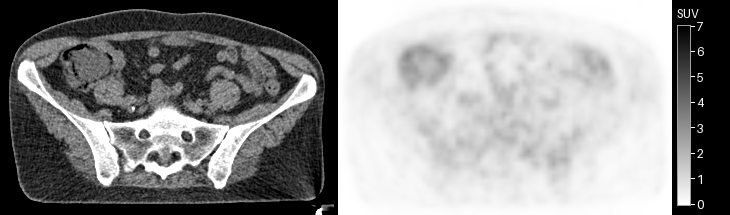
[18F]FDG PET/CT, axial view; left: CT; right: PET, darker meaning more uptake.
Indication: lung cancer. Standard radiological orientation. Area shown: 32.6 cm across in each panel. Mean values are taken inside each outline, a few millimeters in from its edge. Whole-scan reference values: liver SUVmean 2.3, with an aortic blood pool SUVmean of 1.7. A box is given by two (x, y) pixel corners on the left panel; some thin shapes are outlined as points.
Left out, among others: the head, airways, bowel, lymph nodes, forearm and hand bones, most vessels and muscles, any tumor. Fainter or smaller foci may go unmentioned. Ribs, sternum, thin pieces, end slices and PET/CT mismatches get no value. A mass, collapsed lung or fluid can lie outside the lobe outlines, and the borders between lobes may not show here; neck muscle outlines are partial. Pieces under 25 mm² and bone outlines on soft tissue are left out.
Pelvis.
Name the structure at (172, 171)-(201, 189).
Left deep back muscles, SUVmean about 0.6.
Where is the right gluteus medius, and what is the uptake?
Outline (29, 91) (83, 136) (91, 150) (91, 158) (78, 157) (47, 129) (27, 98); SUVmean about 0.6.
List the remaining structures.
Right deep back muscles: (124, 170)-(158, 187); SUVmean about 0.7
Right iliacus: outline (47, 85) (81, 102) (90, 111) (103, 111) (105, 115) (98, 118) (85, 117) (65, 107) (53, 97); SUVmean about 0.9
Left ilium: outline (303, 74) (314, 78) (315, 90) (311, 97) (276, 113) (253, 129) (232, 159) (225, 186) (215, 187) (207, 171) (210, 159) (227, 131) (265, 118) (280, 107) (292, 95); SUVmean about 1.3
Left iliacus: outline (283, 96) (286, 97) (282, 103) (269, 112) (241, 123) (233, 121) (241, 111) (261, 102) (277, 101); SUVmean about 0.7
Right gluteus maximus: (67, 153)-(91, 177)
Right iliac artery: (124, 94)-(134, 101)
Left gluteus medius: outline (299, 102) (306, 102) (308, 109) (285, 137) (252, 163) (239, 164) (239, 153) (252, 134); SUVmean about 0.6
Sacrum: (106, 107)-(228, 178); SUVmean about 1.4
Left iliac artery: (201, 99)-(211, 104)
Right ilium: outline (24, 59) (34, 62) (41, 84) (59, 104) (81, 118) (102, 124) (106, 122) (103, 127) (117, 154) (115, 161) (118, 165) (117, 175) (108, 186) (98, 180) (93, 151) (82, 131) (60, 109) (19, 80) (18, 68); SUVmean about 1.2
Left psoas: (209, 81)-(238, 107); SUVmean about 1.0
Left gluteus maximus: (236, 165)-(257, 177)
Right iliac vein: (121, 99)-(132, 107)
Right psoas: (95, 78)-(123, 104); SUVmean about 1.0
Left iliac vein: (187, 101)-(203, 113)